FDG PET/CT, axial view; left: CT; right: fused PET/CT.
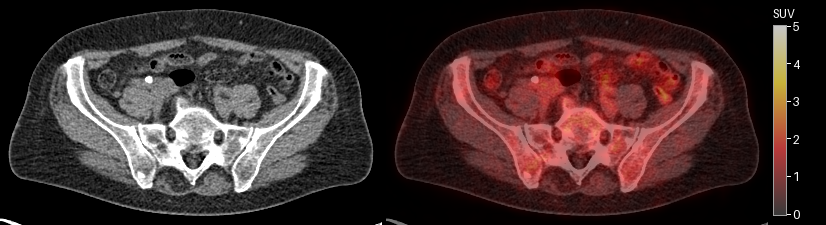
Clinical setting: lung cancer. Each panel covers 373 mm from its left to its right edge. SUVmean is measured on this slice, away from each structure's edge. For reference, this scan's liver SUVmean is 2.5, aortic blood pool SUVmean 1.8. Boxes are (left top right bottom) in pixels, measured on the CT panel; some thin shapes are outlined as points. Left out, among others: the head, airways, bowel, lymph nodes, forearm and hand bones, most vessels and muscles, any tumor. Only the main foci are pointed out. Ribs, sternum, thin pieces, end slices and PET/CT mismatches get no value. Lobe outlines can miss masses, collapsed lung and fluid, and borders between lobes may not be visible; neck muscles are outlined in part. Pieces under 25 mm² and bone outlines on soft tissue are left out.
Pelvis.
[{"structure": "left iliac artery", "location": "(219 87 229 93)"}, {"structure": "right iliac artery", "location": "(132 77 171 90)"}, {"structure": "left iliac vein", "location": "(215 96 231 116)", "uptake": "SUVmean about 1.8, below the liver"}, {"structure": "right iliac vein", "location": "(152 88 164 109)"}, {"structure": "left deep back muscles", "location": "(198 170 227 195)", "uptake": "SUVmean about 0.8"}, {"structure": "right deep back muscles", "location": "(156 171 184 195)", "uptake": "SUVmean about 0.8"}, {"structure": "left gluteus maximus", "location": "(259 156 306 183)", "uptake": "SUVmean about 0.7"}, {"structure": "right gluteus maximus", "location": "(76 150 126 181)", "uptake": "SUVmean about 0.7"}, {"structure": "left gluteus medius", "location": "outline 325,90 331,91 334,97 334,109 320,135 303,149 268,163 270,151 318,106", "uptake": "SUVmean about 0.7"}, {"structure": "right gluteus medius", "location": "outline 59,99 72,105 91,124 117,142 124,157 121,160 110,157 65,133 55,115 55,104", "uptake": "SUVmean about 0.7"}, {"structure": "left psoas", "location": "(227 85 258 115)", "uptake": "SUVmean about 0.8"}, {"structure": "left iliacus", "location": "outline 301,84 300,98 288,115 271,124 258,124 267,111 288,102 298,92", "uptake": "SUVmean about 1.0"}, {"structure": "right iliopsoas", "location": "(87 85 152 123)", "uptake": "SUVmean about 0.9"}, {"structure": "left ilium", "location": "outline 305,61 315,62 326,73 321,77 320,100 275,139 261,159 249,187 238,192 235,190 233,164 252,141 256,128 271,127 295,109 304,89", "uptake": "SUVmean about 1.4"}, {"structure": "right ilium", "location": "outline 76,56 84,59 81,76 89,100 110,121 128,127 134,125 141,146 154,159 151,186 139,186 121,144 71,101 64,65", "uptake": "SUVmean about 1.5"}, {"structure": "sacrum", "location": "(139 101 252 184)", "uptake": "SUVmean about 1.6"}]